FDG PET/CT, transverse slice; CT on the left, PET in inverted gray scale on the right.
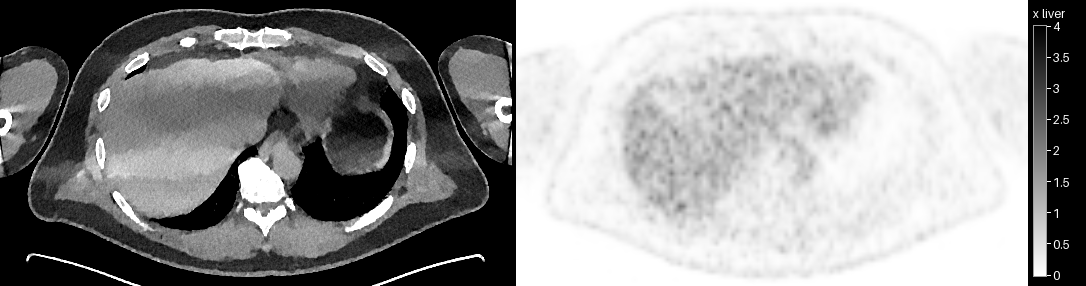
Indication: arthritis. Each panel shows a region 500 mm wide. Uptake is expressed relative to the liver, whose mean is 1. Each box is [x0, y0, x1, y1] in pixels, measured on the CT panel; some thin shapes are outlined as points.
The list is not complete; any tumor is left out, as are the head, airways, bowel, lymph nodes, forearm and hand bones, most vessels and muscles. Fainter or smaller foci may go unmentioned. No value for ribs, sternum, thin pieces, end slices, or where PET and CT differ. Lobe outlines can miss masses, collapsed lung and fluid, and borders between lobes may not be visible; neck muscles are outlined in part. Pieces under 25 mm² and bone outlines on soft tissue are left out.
Lower chest and upper abdomen.
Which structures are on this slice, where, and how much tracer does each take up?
Liver [103, 57, 286, 215]: mean uptake on this slice 1.0 times the whole liver's mean. Lower lobe of the left lung [292, 118, 407, 220]: about 0.2 x liver. The lower lobe of the right lung is at outline 250,147 255,147 257,152 238,164 234,202 217,223 200,229 169,228 158,223 161,219 182,218 208,201 241,153, about 0.4 x liver. Upper lobe of the left lung: [382, 87, 406, 119]. Heart muscle at [308, 99, 333, 130]. Right ventricle at [298, 68, 328, 93]. Aorta [273, 150, 301, 178]: about 0.8 x liver. The IVC is at [242, 127, 264, 143], about 0.8 x liver. Left paraspinal muscles [271, 219, 330, 252]: about 0.3 x liver. Right paraspinal muscles, [203, 221, 260, 254], about 0.3 x liver. Left humerus, [496, 97, 511, 122], about 0.2 x liver. Right humerus: [0, 109, 11, 134]. Sternum: [240, 30, 264, 48]. Vertebrae (parts of two levels) at [250, 161, 255, 168] and [241, 166, 283, 202] and [272, 206, 284, 212] and [245, 207, 258, 212] and outline 244,212 258,215 261,218 268,218 270,215 282,212 284,215 273,221 268,234 264,235 261,227 255,221 245,217. The right ribs are at [126, 54, 146, 72] and [98, 90, 110, 112] and [97, 139, 105, 167] and [114, 191, 154, 230]. Left ribs at [366, 56, 387, 75] and [403, 90, 414, 113] and [405, 144, 414, 173] and outline 388,198 391,199 390,204 379,217 357,229 348,232 345,230 and [285, 198, 295, 210].